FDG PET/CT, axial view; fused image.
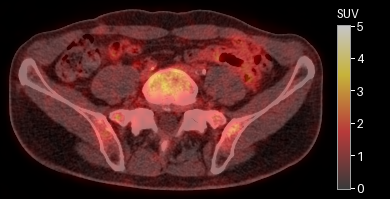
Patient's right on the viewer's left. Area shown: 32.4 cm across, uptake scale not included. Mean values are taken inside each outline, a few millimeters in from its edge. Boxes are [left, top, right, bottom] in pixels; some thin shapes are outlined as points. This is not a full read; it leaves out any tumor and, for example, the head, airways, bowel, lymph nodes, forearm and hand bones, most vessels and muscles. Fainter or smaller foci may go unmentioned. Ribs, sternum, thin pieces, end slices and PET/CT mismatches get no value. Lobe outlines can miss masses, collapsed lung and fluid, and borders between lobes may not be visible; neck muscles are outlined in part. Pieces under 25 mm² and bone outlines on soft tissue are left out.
Pelvic level.
| Structure | Location | Uptake |
|---|---|---|
| left iliac artery | [195, 65, 205, 74] | - |
| right iliac artery | [146, 60, 156, 70] | - |
| left iliac vein | [180, 65, 199, 79] | - |
| right iliac vein | [138, 69, 150, 80] | - |
| left deep back muscles | [171, 138, 208, 174] | SUVmean about 0.5 |
| right deep back muscles | [128, 134, 160, 173] | SUVmean about 0.6 |
| left gluteus maximus | [237, 152, 251, 161] | - |
| right gluteus maximus | [74, 143, 100, 162] | SUVmean about 0.6 |
| left gluteus medius | outline 301,88 307,89 307,93 287,122 253,147 247,150 238,147 244,132 255,121 | SUVmean about 0.6 |
| right gluteus medius | outline 29,89 53,98 83,118 93,129 96,144 87,142 52,119 29,97 | SUVmean about 0.7 |
| left psoas | [204, 68, 242, 102] | SUVmean about 0.8 |
| left iliacus | outline 286,72 290,72 287,84 276,96 248,113 234,113 | SUVmean about 0.7 |
| right psoas | [92, 66, 137, 100] | SUVmean about 0.8 |
| right iliacus | outline 49,81 74,89 99,108 86,107 63,96 51,87 | SUVmean about 0.8 |
| left ilium | outline 301,55 307,55 313,63 313,76 249,122 234,143 233,156 223,170 212,173 215,146 229,121 254,114 273,101 288,85 | SUVmean about 1.2 |
| right ilium | outline 26,57 33,58 40,76 58,94 105,117 119,140 123,170 114,170 106,161 94,128 79,111 50,94 21,84 18,71 | SUVmean about 1.1 |
| sacrum | [109, 108, 156, 131] and [175, 109, 225, 136] | SUVmean about 1.6 |
| vertebra | [143, 69, 197, 104] and [186, 126, 202, 131] | SUVmean about 2.5 |